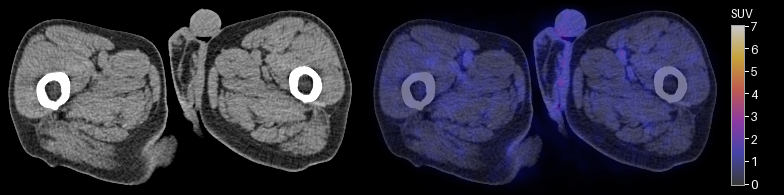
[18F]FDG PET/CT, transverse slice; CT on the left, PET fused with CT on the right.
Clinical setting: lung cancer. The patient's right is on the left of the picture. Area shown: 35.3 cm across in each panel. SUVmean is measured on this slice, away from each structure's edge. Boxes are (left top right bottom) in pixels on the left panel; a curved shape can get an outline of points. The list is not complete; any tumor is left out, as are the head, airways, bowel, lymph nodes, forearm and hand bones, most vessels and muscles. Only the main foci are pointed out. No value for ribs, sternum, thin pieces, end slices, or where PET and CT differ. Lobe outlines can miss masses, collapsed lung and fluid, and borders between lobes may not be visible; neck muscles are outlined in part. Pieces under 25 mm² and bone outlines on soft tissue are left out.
Level of the upper thighs, below the pelvic bones.
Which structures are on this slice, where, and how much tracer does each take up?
| Structure | Location | Uptake |
|---|---|---|
| left gluteus maximus | (292 117 325 150) | mean SUV 0.6 |
| right gluteus maximus | (45 123 110 162) | mean SUV 0.6 |
| left femur | (289 66 321 102) | mean SUV 0.6 |
| right femur | (36 72 70 109) | mean SUV 0.6 |